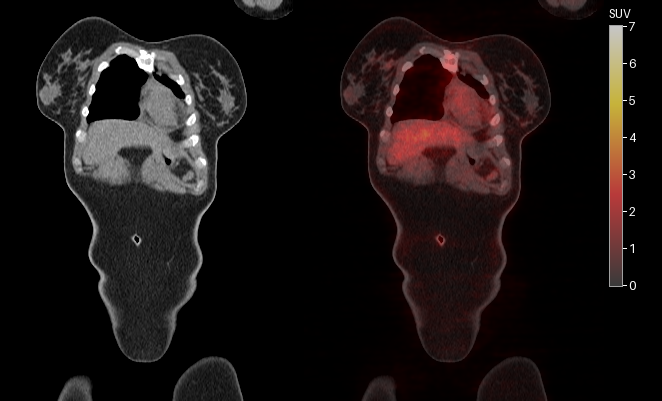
PET/CT with FDG, coronal reformat; CT on the left, PET fused with CT on the right.
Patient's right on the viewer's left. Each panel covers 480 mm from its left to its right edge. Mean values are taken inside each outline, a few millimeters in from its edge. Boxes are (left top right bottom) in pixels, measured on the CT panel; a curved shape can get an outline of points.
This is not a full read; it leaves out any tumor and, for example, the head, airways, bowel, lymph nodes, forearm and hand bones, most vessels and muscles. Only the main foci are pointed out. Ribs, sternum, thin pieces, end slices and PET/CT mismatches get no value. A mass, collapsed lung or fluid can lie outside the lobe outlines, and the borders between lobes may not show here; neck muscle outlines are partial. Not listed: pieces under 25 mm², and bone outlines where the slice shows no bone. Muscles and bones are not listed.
The plane lies in the front part of the trunk.
Outlined structures:
- Liver: (84 120 163 164); SUVmean about 2.1
- Right middle lobe: (87 73 145 121); SUVmean about 0.5
- Left upper lobe: outline 155,77 158,77 159,79 160,77 165,77 169,81 175,82 183,96 177,96 173,93 173,90 170,87 157,80
- Right upper lobe: (102 56 145 76)
- Stomach: (160 150 175 164)
- Right ventricle: (143 88 175 125); SUVmean about 1.6